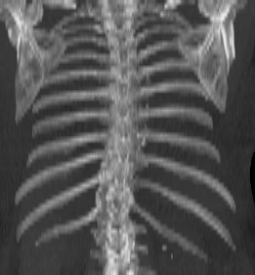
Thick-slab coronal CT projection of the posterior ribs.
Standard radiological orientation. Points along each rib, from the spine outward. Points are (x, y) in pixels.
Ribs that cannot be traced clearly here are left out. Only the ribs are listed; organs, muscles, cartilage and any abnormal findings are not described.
Left 1st rib: (145, 4)
Right 2nd rib: (68, 19)
Left 2nd rib: (168, 9) (189, 23)
Right 3rd rib: (90, 26) (70, 30)
Left 3rd rib: (147, 18)
Right 4th rib: (92, 39) (71, 41)
Left 4th rib: (149, 31) (169, 28)
Right 5th rib: (94, 54) (73, 57)
Left 5th rib: (152, 49) (172, 45)
Right 6th rib: (94, 74) (73, 74) (52, 77)
Left 6th rib: (153, 68) (173, 64)
Right 7th rib: (93, 93) (72, 96) (52, 100)
Left 7th rib: (152, 89) (173, 85) (194, 87)
Right 8th rib: (93, 114) (72, 118) (51, 124)
Left 8th rib: (151, 112) (172, 110) (193, 114)
Right 9th rib: (93, 137) (72, 143) (50, 149)
Left 9th rib: (151, 137) (172, 139) (192, 143)
Right 10th rib: (92, 156) (69, 167) (47, 174)
Left 10th rib: (149, 160) (169, 164) (189, 172)
Right 11th rib: (87, 185) (65, 195) (43, 208)
Left 11th rib: (146, 182) (166, 191) (186, 202)
Right 12th rib: (86, 219) (64, 228) (44, 237)
Left 12th rib: (143, 213) (164, 230) (186, 243)